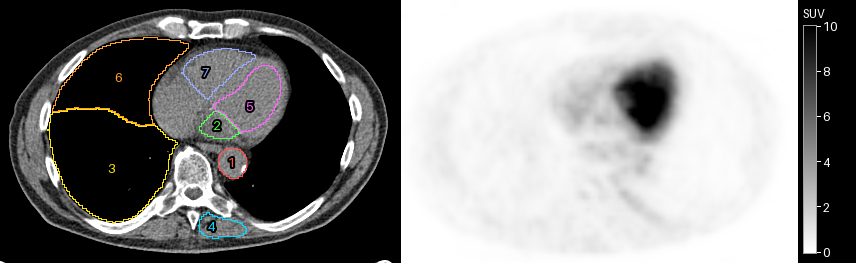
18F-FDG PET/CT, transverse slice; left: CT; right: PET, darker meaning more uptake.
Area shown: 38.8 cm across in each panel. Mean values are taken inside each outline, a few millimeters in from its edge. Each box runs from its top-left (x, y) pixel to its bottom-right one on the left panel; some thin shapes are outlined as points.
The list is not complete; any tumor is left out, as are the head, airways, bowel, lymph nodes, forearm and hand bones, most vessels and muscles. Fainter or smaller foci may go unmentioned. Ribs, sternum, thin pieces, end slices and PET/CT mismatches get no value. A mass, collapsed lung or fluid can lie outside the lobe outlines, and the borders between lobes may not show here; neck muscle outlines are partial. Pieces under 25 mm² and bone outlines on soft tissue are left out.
Chest.
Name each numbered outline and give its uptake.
1: aorta, SUVmean 1.8
2: left atrium, SUVmean 2.6
3: right lower lobe, SUVmean 0.5
4: left deep back muscles, SUVmean 0.7
5: left ventricle, SUVmean 9.2
6: right middle lobe, SUVmean 0.3
7: right ventricle, SUVmean 2.1
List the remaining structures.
Left lower lobe: (226, 103) to (351, 219); SUVmean 0.3
Left upper lobe: (263, 37) to (345, 119); SUVmean 0.3
Myocardium: outline (256, 57) (271, 57) (285, 66) (289, 98) (277, 125) (265, 136) (249, 139) (244, 138) (243, 132) (263, 125) (278, 104) (281, 94) (278, 71) (269, 64) (258, 65) (234, 91) (212, 105) (210, 97) (239, 68); SUVmean 5.3
Right atrium: (152, 71) to (206, 134); SUVmean 2.1
Inferior vena cava: (167, 131) to (188, 136)
Right deep back muscles: (146, 212) to (188, 236); SUVmean 0.6
Sternum: (188, 22) to (223, 38)
Vertebrae (parts of two levels): (158, 148) to (229, 216) and (187, 209) to (198, 227); SUVmean 0.8
Right ribs: (58, 51) to (85, 81) and (39, 103) to (49, 130) and (46, 157) to (58, 187) and outline (169, 183) (172, 189) (155, 213) (134, 228) (110, 233) (89, 221) (122, 223) (131, 220) (155, 198) (165, 194)
Left ribs: (272, 29) to (288, 34) and (324, 54) to (343, 81) and (350, 95) to (360, 121) and (340, 142) to (352, 168) and outline (321, 199) (320, 204) (308, 216) (282, 230) (267, 230) (252, 224) (280, 222) and (227, 200) to (234, 209)